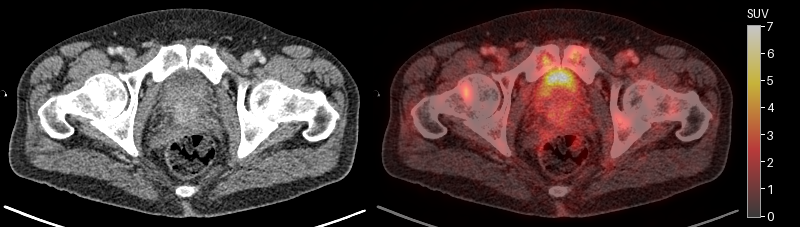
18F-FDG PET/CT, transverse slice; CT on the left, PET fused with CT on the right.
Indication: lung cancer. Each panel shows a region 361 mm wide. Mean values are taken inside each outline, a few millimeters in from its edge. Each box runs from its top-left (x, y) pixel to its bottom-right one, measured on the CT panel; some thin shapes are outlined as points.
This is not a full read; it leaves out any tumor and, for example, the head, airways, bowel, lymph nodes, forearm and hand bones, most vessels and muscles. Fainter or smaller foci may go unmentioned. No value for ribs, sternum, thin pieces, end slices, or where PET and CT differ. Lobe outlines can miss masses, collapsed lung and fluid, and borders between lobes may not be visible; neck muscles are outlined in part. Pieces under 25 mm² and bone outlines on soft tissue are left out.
Pelvis.
| Structure | Location | Uptake |
|---|---|---|
| bladder | (160, 69) to (210, 103) | peak above the display maximum of SUV 7 |
| right femoral artery | (109, 46) to (122, 53) | - |
| left femoral vein | (241, 52) to (254, 64) | - |
| right femoral vein | (123, 48) to (134, 59) | - |
| left gluteus maximus | (214, 142) to (337, 194) | mean SUV 0.6 |
| right gluteus maximus | outline (35, 139) (74, 151) (96, 152) (125, 163) (153, 183) (154, 196) (141, 198) (91, 174) (43, 167) (32, 158) (31, 146) | mean SUV 0.6 |
| left iliopsoas muscle | (265, 57) to (304, 85) | mean SUV 1.0 |
| right iliopsoas muscle | (77, 51) to (108, 70) | mean SUV 1.0 |
| left pelvic bone around the acetabulum | (237, 83) to (276, 158) | mean SUV 1.6 |
| left pubis | (189, 45) to (225, 82) | mean SUV 2.4 |
| right pelvic bone | outline (174, 45) (184, 46) (185, 65) (162, 81) (152, 79) (150, 71) (142, 78) (131, 135) (137, 153) (128, 153) (92, 122) (113, 117) (121, 109) (128, 108) (131, 92) (121, 74) (144, 68) (161, 48) | mean SUV 1.6 |
| coccyx or lowest sacrum | (177, 186) to (193, 196) | - |
| left femur | (249, 79) to (338, 140) | mean SUV 0.9 |
| right femur | (38, 73) to (127, 138) | mean SUV 1.0 |
Increased uptake in or close to the bladder lies at (171, 69) to (200, 87); peak above the display maximum of SUV 7.